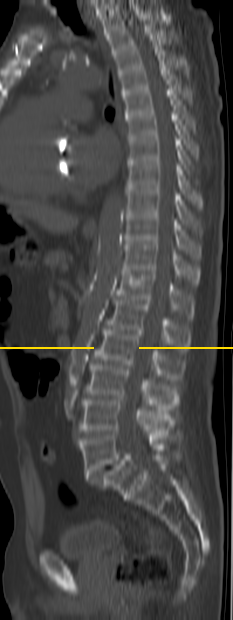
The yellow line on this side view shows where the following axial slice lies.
Level: L2.
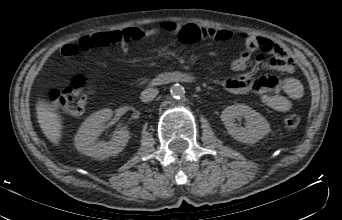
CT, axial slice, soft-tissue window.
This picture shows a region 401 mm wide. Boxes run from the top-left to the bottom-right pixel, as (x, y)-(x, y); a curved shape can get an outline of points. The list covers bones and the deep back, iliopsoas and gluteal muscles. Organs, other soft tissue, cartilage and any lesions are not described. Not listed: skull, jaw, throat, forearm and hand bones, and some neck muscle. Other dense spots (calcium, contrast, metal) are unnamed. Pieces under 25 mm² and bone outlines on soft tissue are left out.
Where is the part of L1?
At (175, 171)-(185, 183) and (168, 156)-(174, 163).
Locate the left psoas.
At (201, 120)-(217, 144).
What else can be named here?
Left deep back muscles: (188, 155)-(251, 193)
L2 vertebra: outline (175, 108) (183, 108) (190, 113) (194, 122) (195, 142) (215, 153) (204, 153) (194, 160) (186, 151) (189, 142) (181, 137) (174, 138) (167, 144) (170, 153) (166, 157) (165, 165) (154, 157) (142, 159) (160, 149) (160, 118) (167, 110)
Right psoas: (141, 128)-(153, 151)
Right deep back muscles: (114, 164)-(173, 197)